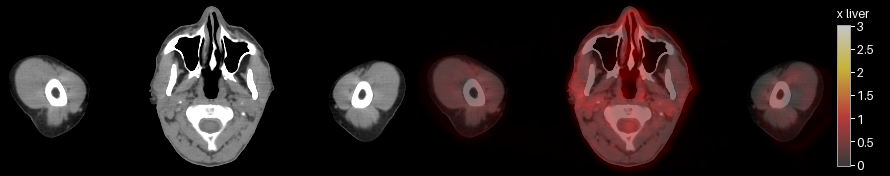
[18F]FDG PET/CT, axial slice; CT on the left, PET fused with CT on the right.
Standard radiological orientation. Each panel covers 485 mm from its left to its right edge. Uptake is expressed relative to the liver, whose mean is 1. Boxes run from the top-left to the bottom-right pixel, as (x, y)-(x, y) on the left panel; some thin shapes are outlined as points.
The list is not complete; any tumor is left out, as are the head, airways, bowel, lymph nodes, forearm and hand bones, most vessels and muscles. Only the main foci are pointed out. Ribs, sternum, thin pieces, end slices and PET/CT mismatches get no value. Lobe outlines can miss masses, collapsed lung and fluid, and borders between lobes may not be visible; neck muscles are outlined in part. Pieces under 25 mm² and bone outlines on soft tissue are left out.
Level of the upper cervical spine.
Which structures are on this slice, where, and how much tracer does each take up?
[{"structure": "left humerus", "location": "(352, 82)-(371, 107)", "uptake": "mean uptake 0.4 times the liver's"}, {"structure": "right humerus", "location": "(46, 79)-(66, 106)", "uptake": "mean uptake 0.2 times the liver's"}, {"structure": "cervical vertebrae (parts of two levels)", "location": "outline (199, 105) (229, 109) (224, 123) (218, 117) (201, 117) (197, 121) (201, 132) (219, 132) (213, 141) (214, 150) (209, 149) (208, 142) (189, 118) (191, 108) and (187, 107)-(190, 116) and (228, 110)-(232, 118)", "uptake": "mean uptake 0.5 times the liver's"}]